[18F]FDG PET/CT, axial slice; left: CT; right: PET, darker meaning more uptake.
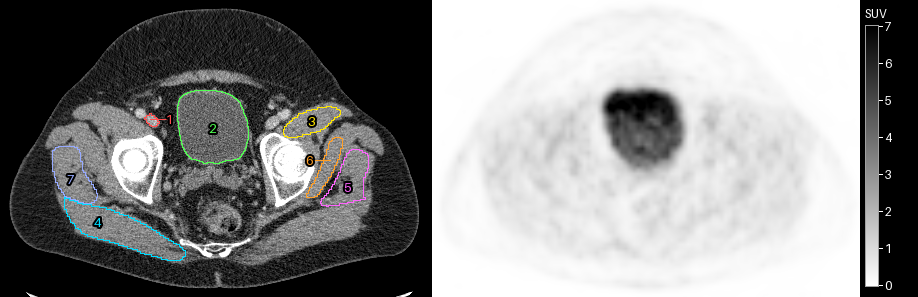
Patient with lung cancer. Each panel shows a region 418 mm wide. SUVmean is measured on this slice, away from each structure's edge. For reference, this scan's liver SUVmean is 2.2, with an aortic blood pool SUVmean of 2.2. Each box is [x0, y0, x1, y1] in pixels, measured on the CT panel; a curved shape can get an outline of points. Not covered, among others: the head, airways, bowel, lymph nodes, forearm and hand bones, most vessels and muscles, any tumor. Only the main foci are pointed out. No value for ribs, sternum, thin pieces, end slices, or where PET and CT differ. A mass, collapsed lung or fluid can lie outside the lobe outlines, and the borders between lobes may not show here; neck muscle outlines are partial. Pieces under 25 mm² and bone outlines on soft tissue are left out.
Pelvis.
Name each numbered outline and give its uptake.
1: right external iliac or femoral vein
2: urinary bladder, peak above SUV 7, the top of the scale
3: left iliopsoas, SUVmean 0.8
4: right gluteus maximus, SUVmean 0.7
5: left gluteus medius, SUVmean 0.8
6: left gluteus minimus, SUVmean 1.0
7: right gluteus medius, SUVmean 0.9
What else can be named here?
Left external iliac or femoral artery: [280, 109, 291, 119]
Right external iliac or femoral artery: [135, 109, 143, 117]
Left external iliac or femoral vein: [266, 115, 279, 128]
Left gluteus maximus: [240, 200, 367, 260]; SUVmean 0.6
Right gluteus minimus: [89, 150, 122, 194]; SUVmean 1.1
Right iliopsoas: [97, 107, 145, 136]; SUVmean 1.0
Left ilium and acetabulum: [260, 132, 313, 206]; SUVmean 0.7
Right ilium and acetabulum: [112, 135, 162, 203]; SUVmean 0.9
Sacrum: [180, 240, 248, 257]
Left femur: [273, 145, 308, 178]; SUVmean 0.7
Right femur: [123, 150, 146, 171]